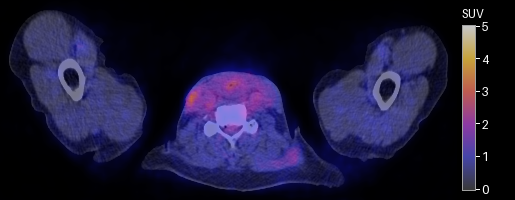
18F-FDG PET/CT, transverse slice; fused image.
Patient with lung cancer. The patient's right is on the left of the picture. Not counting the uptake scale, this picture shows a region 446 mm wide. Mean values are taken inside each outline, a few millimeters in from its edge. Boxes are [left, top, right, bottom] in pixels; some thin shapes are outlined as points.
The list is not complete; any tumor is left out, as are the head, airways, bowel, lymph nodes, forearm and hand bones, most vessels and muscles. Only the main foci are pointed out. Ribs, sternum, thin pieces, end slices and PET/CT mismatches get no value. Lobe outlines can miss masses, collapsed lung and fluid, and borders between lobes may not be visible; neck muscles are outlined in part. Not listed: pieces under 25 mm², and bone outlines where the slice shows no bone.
Middle of the neck.
The left humerus is at [373, 71, 399, 110], SUVmean 0.3. Right humerus, [58, 58, 84, 100], SUVmean 0.3. The cervical vertebrae (parts of two levels) are at [218, 104, 243, 117] and outline 244,107 244,121 254,119 257,129 255,132 242,131 234,141 234,149 229,139 220,132 205,134 204,126 209,121 225,135 235,135 244,124 235,125 230,122 239,117 and [216, 112, 228, 125].